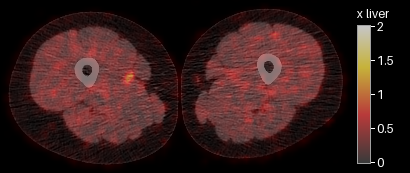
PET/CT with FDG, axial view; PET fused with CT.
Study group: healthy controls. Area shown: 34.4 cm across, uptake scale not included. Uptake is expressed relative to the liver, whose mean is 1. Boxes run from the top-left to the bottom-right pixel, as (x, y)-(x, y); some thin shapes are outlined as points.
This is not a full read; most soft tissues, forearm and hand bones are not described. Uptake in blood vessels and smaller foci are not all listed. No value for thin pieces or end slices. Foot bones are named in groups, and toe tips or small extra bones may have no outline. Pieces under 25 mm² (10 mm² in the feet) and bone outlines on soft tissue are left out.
Thighs.
Left femur (257, 53)-(281, 84): mean uptake 0.1 times the liver's. Right femur, (74, 57)-(98, 87), mean uptake 0.1 times the liver's.